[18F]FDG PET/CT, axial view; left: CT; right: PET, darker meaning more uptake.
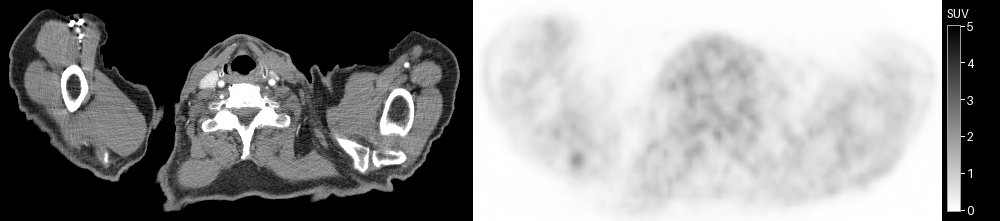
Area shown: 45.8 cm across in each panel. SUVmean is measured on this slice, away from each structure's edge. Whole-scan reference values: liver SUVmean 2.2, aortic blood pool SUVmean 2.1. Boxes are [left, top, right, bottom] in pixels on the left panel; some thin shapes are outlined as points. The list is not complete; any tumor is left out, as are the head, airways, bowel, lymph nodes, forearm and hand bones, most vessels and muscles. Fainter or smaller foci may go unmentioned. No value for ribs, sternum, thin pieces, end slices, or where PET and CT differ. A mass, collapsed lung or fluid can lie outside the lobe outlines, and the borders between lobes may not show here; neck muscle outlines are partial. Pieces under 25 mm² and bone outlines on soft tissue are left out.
The slice passes through the lower neck.
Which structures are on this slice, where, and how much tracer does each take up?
Left deep back muscles (part) [254, 132, 277, 162]: SUVmean 1.1. The right deep back muscles (part) are at [208, 134, 236, 162], SUVmean 1.3. The left clavicle is at [336, 136, 369, 170], SUVmean 0.8. Left humerus [380, 88, 413, 143]: SUVmean 0.7. Right humerus, [61, 63, 87, 111], SUVmean 0.5. Left scapula [372, 143, 404, 165]: SUVmean 0.9. Vertebrae (parts of three levels), [234, 84, 245, 86] and outline 232,86 235,89 257,87 260,97 277,103 273,107 274,113 254,127 245,149 242,135 229,124 236,118 247,132 255,117 271,106 268,102 239,108 225,103 217,108 209,106 227,100 and [202, 114, 234, 131] and [265, 114, 290, 126], SUVmean 1.1.